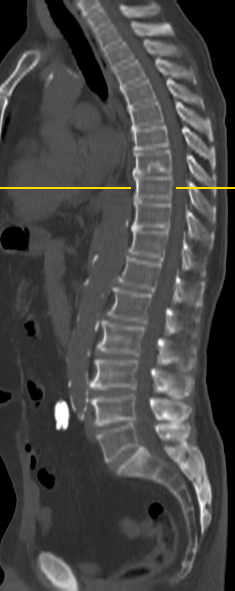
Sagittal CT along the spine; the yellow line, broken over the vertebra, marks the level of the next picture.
The line runs through the body of T9.
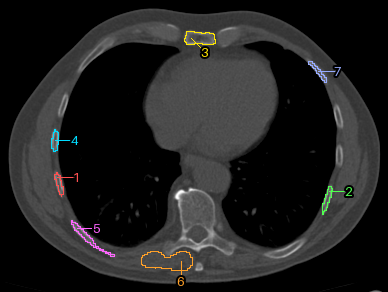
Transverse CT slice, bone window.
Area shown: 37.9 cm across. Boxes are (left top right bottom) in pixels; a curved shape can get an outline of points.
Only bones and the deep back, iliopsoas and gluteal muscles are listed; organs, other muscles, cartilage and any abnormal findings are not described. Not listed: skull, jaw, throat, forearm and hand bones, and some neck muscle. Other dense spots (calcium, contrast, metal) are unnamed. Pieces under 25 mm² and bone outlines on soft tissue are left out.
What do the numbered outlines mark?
1: right 8th rib
2: left 8th rib
3: sternum
4: right 7th rib
5: right 9th rib
6: right deep back muscles
7: left 5th rib
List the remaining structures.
Part of T8: (196 262 201 270)
T9 vertebra: (162 188 232 254)
Left 6th rib: (335 105 341 128)
Left 7th rib: (336 146 341 167)
Left 9th rib: (262 240 304 257)
Right 5th rib: (78 44 106 73)
Right 6th rib: (58 94 67 116)
Left deep back muscles: (204 251 249 268)